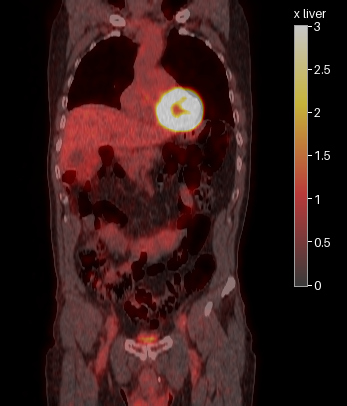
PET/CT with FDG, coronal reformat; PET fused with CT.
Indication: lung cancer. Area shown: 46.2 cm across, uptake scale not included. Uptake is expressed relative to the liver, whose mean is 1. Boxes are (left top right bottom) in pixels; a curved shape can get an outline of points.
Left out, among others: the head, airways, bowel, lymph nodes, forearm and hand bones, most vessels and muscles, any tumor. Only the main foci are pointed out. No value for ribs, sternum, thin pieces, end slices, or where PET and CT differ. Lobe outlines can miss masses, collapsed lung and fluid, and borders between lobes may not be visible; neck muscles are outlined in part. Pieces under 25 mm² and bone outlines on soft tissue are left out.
The plane lies in the middle of the trunk.
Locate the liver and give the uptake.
At (59 103 172 171); mean uptake on this slice 0.9 times the whole liver's mean.
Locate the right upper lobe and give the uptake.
At (72 37 135 90); mean uptake 0.2 times the liver's.
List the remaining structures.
Right pubic bone: (125 340 146 358); mean uptake 0.5 times the liver's
Left external iliac or femoral artery: (179 315 186 324)
Left lower lobe: (225 116 232 124)
Right femoral artery: (99 347 101 355)
Left iliopsoas: (188 287 221 355); mean uptake 0.3 times the liver's
Myocardium: outline 169,91 186,91 187,94 192,94 198,100 200,106 199,118 190,127 167,127 166,124 160,124 158,121 155,106 162,106 164,115 169,122 190,122 195,115 194,103 191,99 187,99 186,96 176,96 175,99 169,99 167,102 165,94 168,94; above 3 times the liver's mean, the top of the scale
Right ventricle: (140 103 158 124); mean uptake 0.7 times the liver's
Right atrium: (119 81 146 118); mean uptake 0.7 times the liver's
Right clavicle: (110 16 124 27)
Right external iliac or femoral artery: (105 319 112 327)
Right middle lobe: (68 84 126 108); mean uptake 0.2 times the liver's
Urinary bladder: (138 334 158 343); peak uptake 1.7 times the liver's mean
Aorta: (135 34 161 99); mean uptake 0.7 times the liver's
Right iliopsoas: (70 300 103 352); mean uptake 0.3 times the liver's
Stomach: (179 125 201 143); mean uptake 0.8 times the liver's
Left upper lobe: (162 31 232 118); mean uptake 0.2 times the liver's
Left external iliac or femoral vein: (175 319 184 333)
Left ribs: (179 28 194 36) and (206 41 210 46) and (218 53 223 61) and (226 72 230 80) and (229 91 232 102) and (233 112 238 124) and (236 134 241 146) and (237 159 240 171) and (233 191 238 199)
Pancreas: (122 147 161 177); mean uptake 0.7 times the liver's
Left pubic bone: (148 337 171 358); mean uptake 0.5 times the liver's
Gallbladder: (69 150 99 171); mean uptake 0.8 times the liver's
Main pulmonary artery: (156 69 174 90); mean uptake 0.8 times the liver's
Right external iliac or femoral vein: (103 325 116 352)
Left hip bone: (205 303 210 314)
Left ventricle: (158 97 194 121); mean uptake 2.7 times the liver's
Left clavicle: (176 9 188 21)
Left ilium: (222 278 234 296)
Right ribs: (107 31 119 36) and (90 44 95 49) and (75 59 79 68) and (68 75 72 86) and (62 97 66 108) and (61 116 64 127) and (56 141 60 152) and (56 166 59 177)